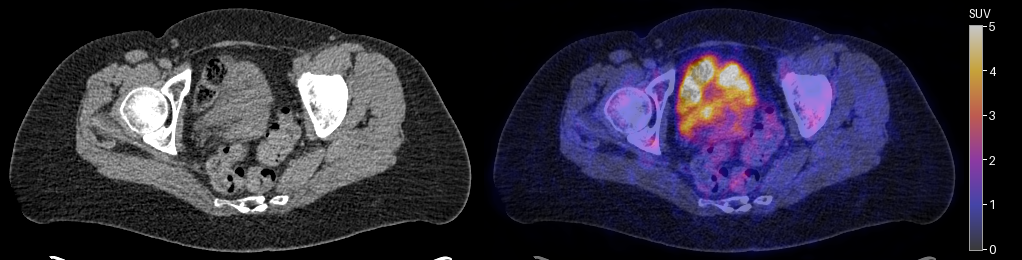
FDG PET/CT, transverse slice; CT on the left, PET fused with CT on the right.
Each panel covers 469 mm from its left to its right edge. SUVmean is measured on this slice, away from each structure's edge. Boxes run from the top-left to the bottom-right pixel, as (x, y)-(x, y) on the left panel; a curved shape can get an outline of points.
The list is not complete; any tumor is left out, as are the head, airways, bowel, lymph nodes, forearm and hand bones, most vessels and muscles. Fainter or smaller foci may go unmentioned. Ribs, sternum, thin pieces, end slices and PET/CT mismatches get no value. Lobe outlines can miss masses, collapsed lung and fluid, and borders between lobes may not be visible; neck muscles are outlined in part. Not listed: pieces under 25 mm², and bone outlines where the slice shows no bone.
Pelvis.
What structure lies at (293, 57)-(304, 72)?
Left external iliac or femoral vein.
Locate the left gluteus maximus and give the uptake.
Outline (388, 140) (393, 140) (395, 147) (392, 161) (386, 167) (345, 182) (315, 201) (306, 204) (296, 201) (299, 191) (331, 160); SUVmean 0.6.
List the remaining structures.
Right gluteus maximus: outline (87, 145) (107, 153) (170, 166) (201, 186) (212, 200) (212, 207) (200, 209) (152, 185) (100, 172) (83, 155) (83, 148); SUVmean 0.6
Left ilium and acetabulum: (296, 73)-(347, 136); SUVmean 1.4
Left gluteus minimus: (344, 65)-(366, 128); SUVmean 0.7
Sacrum: (214, 196)-(266, 212) and (268, 196)-(287, 204); SUVmean 0.8
Right femoral vein: (165, 60)-(170, 67)
Right hip bone around the acetabulum: outline (187, 68) (190, 69) (189, 90) (181, 100) (173, 136) (176, 153) (163, 152) (145, 141) (143, 133) (162, 122) (167, 106) (167, 112) (170, 112) (170, 99) (160, 89); SUVmean 1.3
Right iliopsoas: (131, 63)-(159, 81); SUVmean 0.8
Left iliopsoas: (307, 46)-(349, 73); SUVmean 0.8
Urinary bladder: (226, 62)-(271, 105) and (212, 106)-(236, 117); peak above SUV 5, the top of the scale
Left external iliac or femoral artery: (302, 53)-(310, 61)
Right femoral artery: (159, 59)-(167, 67)
Right gluteus medius: (80, 103)-(104, 145); SUVmean 0.9
Left gluteus medius: (333, 63)-(401, 152); SUVmean 0.8
Right gluteus minimus: (99, 122)-(116, 136)
Right femur: (119, 87)-(166, 133); SUVmean 1.1
There is increased uptake at (197, 59)-(231, 105) and (201, 119)-(207, 128) (highest among them: peak above SUV 5, the top of the scale).